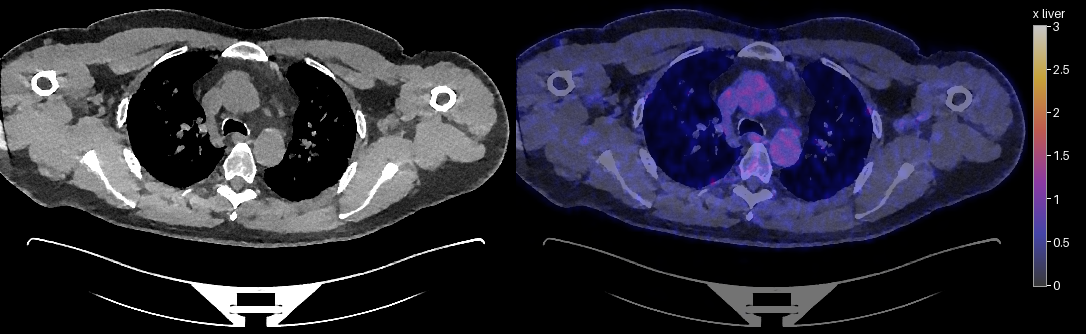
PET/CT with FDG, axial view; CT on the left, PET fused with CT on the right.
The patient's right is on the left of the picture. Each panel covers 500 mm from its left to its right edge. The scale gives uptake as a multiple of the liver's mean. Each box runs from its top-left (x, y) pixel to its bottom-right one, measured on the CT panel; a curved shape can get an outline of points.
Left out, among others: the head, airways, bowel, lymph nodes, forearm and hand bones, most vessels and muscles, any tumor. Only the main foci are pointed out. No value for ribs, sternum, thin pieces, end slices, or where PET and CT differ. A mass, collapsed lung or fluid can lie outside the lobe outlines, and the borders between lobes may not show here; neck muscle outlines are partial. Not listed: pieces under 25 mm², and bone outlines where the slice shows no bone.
The slice passes through the chest.
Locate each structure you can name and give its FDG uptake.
[{"structure": "lower lobe of the left lung", "location": "(265, 161) to (347, 200)", "uptake": "about 0.3 x liver"}, {"structure": "upper lobe of the left lung", "location": "(281, 63) to (357, 171)", "uptake": "about 0.3 x liver"}, {"structure": "upper lobe of the right lung", "location": "(126, 52) to (221, 186)", "uptake": "about 0.3 x liver"}, {"structure": "aorta", "location": "(222, 78) to (258, 111) and (253, 130) to (284, 166)", "uptake": "about 0.8 x liver"}, {"structure": "left paraspinal muscles", "location": "(240, 201) to (276, 224)", "uptake": "about 0.4 x liver"}, {"structure": "right paraspinal muscles", "location": "(194, 195) to (230, 218)", "uptake": "about 0.4 x liver"}, {"structure": "left humerus", "location": "(431, 86) to (456, 111)", "uptake": "about 0.2 x liver"}, {"structure": "right humerus", "location": "(30, 70) to (57, 96)", "uptake": "about 0.2 x liver"}, {"structure": "left scapula", "location": "outline (388, 163) (395, 164) (397, 172) (375, 190) (374, 195) (363, 208) (347, 217) (341, 217) (342, 213) (354, 212) (364, 205) (371, 190) (381, 179)"}, {"structure": "right scapula", "location": "outline (89, 150) (94, 152) (109, 185) (134, 206) (127, 205) (110, 191) (100, 176) (84, 163) (84, 155)"}, {"structure": "sternum", "location": "(221, 41) to (268, 61)"}, {"structure": "vertebra", "location": "(222, 144) to (254, 183) and (218, 187) to (255, 209) and (230, 212) to (235, 218)", "uptake": "about 0.7 x liver"}, {"structure": "right ribs", "location": "(154, 47) to (187, 64) and (118, 98) to (128, 126) and (124, 148) to (143, 178) and (176, 190) to (190, 195)"}, {"structure": "left ribs", "location": "(304, 58) to (333, 77) and (355, 110) to (365, 137) and (338, 162) to (356, 192)"}]